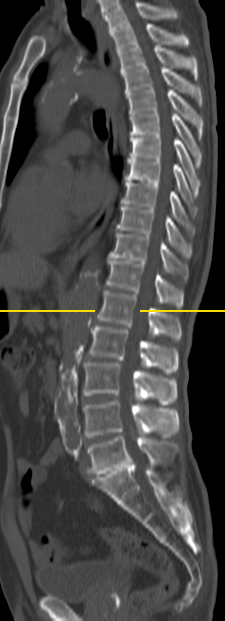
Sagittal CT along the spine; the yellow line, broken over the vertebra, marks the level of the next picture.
The line crosses the L1 vertebral body.
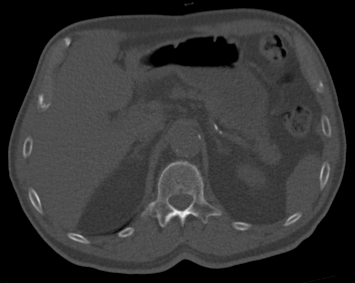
Transverse CT slice, bone window.
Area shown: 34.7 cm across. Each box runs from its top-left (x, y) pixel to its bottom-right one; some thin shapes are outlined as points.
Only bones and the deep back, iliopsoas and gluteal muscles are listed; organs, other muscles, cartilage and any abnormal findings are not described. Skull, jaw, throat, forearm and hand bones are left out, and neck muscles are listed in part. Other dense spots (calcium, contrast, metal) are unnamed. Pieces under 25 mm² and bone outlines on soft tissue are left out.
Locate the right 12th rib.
At (118, 227) to (132, 237).
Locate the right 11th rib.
At (67, 233) to (88, 242).
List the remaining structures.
Right 9th rib: (24, 136) to (32, 155)
Left 11th rib: (284, 212) to (302, 225)
Left 10th rib: (319, 161) to (329, 188)
Right deep back muscles: (109, 223) to (177, 257)
Right 8th rib: (38, 96) to (48, 108)
Right 10th rib: (29, 187) to (41, 212)
Left 9th rib: (321, 115) to (329, 135)
Left 12th rib: (233, 223) to (251, 229)
Left deep back muscles: (187, 220) to (257, 251)
L1 vertebra: (153, 161) to (220, 226)